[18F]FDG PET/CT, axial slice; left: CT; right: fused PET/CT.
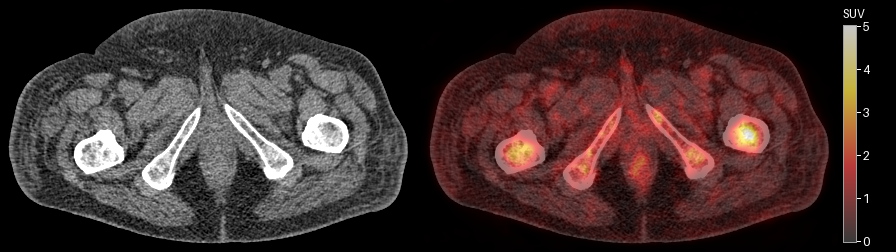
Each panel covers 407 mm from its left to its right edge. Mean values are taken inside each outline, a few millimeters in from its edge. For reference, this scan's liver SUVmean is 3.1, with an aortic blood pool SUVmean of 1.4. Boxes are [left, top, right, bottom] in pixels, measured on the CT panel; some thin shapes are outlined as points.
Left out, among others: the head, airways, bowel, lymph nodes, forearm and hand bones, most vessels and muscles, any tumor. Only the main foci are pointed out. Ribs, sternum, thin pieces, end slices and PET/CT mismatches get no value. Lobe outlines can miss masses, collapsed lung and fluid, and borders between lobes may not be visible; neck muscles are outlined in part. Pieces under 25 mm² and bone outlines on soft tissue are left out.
Pelvis.
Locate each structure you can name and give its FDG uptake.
Left gluteus maximus [259, 162, 359, 221]: mean SUV 0.6. Right gluteus maximus, [86, 183, 190, 224], mean SUV 0.6. Left iliopsoas muscle, [300, 91, 324, 115], mean SUV 0.7. Right iliopsoas muscle [94, 108, 119, 130]: mean SUV 0.9. Left ischiopubic ramus and ischium, outline 225,103 239,112 260,136 289,154 292,167 284,176 268,178 265,175 262,160 226,115, mean SUV 1.8. The right ischiopubic ramus and ischium are at outline 197,108 198,121 179,149 173,163 172,181 164,188 153,187 143,179 143,169 171,144 185,120, mean SUV 1.8. Left femur [302, 114, 348, 153]: mean SUV 2.5. Right femur [74, 129, 123, 174]: mean SUV 2.1.